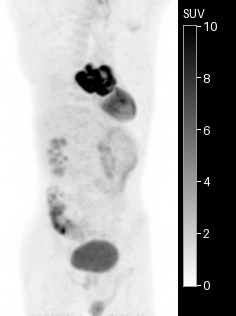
MIP of an FDG PET scan, right anterior oblique view, rotated 35°, from the shoulders to the upper thighs; darker means more uptake.
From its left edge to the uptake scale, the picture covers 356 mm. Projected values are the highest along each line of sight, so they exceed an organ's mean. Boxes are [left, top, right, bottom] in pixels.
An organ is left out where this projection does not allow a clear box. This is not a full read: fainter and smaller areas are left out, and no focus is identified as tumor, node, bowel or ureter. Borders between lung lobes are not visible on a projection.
| Structure | Location | Uptake |
|---|---|---|
| left lobe of the thyroid | [98, 2, 112, 26] | around SUV 1.7 as projected |
| heart | [83, 73, 138, 124] | peak above the display maximum of SUV 10 |
| stomach with its contents | [96, 123, 139, 200] | SUV up to 3.6 here |
| right kidney | [40, 126, 79, 181] | SUV up to 4.8 here |
| left kidney | [91, 135, 120, 183] | SUV up to 4.1 here |
| bladder | [70, 245, 118, 277] | SUV up to 6.9 here |
Focal uptake in the region below the hip bones, near the midline, at [94, 306, 102, 313]: SUV up to 4.8 here. Focal uptake in the lower neck, near the midline, at [95, 0, 103, 4]: SUV up to 3.7 here.
Further areas of uptake project over the abdomen or pelvis at [48, 205, 74, 235] and [72, 240, 117, 253]; highest among them: SUV up to 9.6 here.